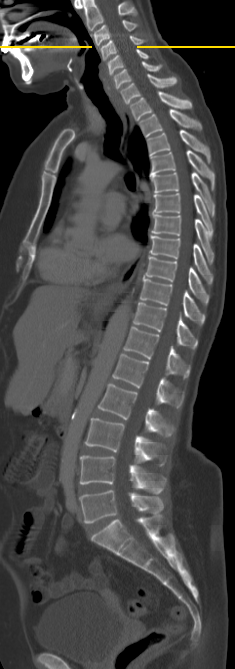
The yellow line on this side view shows where the following axial slice lies.
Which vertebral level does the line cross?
The line crosses the C4 vertebral body.
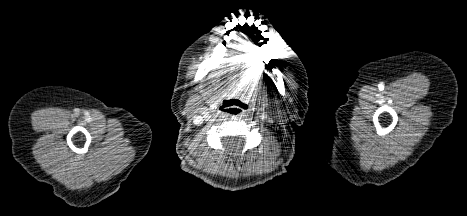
Axial CT, soft-tissue window.
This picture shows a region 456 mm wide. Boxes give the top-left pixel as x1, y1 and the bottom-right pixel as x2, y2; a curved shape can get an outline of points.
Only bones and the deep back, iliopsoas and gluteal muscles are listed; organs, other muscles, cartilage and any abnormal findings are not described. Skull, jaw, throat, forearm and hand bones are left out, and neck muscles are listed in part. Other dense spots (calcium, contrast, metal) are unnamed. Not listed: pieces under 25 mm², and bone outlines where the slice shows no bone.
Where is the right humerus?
At x1=67 y1=126 x2=90 y2=153.
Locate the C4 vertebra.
At x1=207 y1=121 x2=260 y2=151.
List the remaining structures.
Left humerus: x1=373 y1=104 x2=397 y2=134